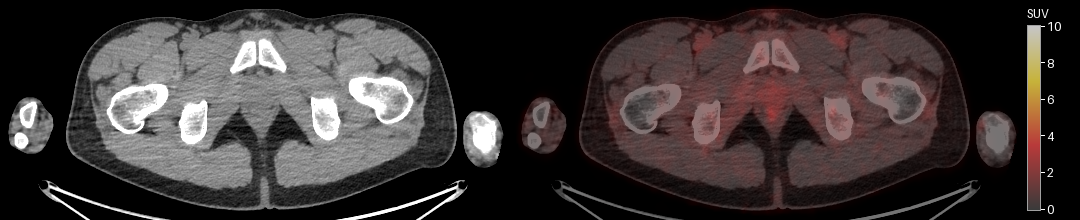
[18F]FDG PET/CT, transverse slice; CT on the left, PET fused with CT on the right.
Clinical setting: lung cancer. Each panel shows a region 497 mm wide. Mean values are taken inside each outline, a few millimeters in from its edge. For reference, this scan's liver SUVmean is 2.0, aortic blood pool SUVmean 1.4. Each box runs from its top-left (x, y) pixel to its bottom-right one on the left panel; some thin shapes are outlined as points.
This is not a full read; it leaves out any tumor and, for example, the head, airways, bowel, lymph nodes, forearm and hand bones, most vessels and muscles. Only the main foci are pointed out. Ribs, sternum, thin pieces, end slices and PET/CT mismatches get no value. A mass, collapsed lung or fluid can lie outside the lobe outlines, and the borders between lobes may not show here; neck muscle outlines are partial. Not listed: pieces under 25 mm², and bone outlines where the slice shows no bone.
The slice passes through the pelvis.
Anatomy and uptake:
Left gluteus maximus: (278, 127) to (415, 186); SUVmean about 0.5
Right gluteus maximus: (106, 135) to (247, 186); SUVmean about 0.6
Left iliopsoas: (337, 37) to (375, 70); SUVmean about 0.5
Right iliopsoas: (142, 42) to (179, 74); SUVmean about 0.5
Left ischium: (311, 97) to (339, 140); SUVmean about 1.0
Left pubic bone: (259, 38) to (285, 71); SUVmean about 1.0
Right ischium: (179, 101) to (207, 144); SUVmean about 1.0
Right pubic body: (231, 41) to (255, 72); SUVmean about 1.2
Left femur: (348, 76) to (412, 123); SUVmean about 0.4
Right femur: (107, 83) to (168, 133); SUVmean about 0.3